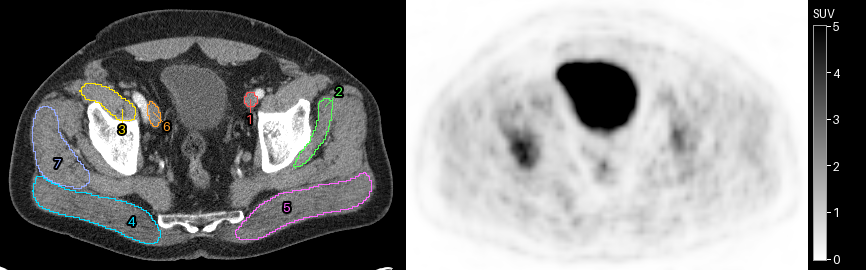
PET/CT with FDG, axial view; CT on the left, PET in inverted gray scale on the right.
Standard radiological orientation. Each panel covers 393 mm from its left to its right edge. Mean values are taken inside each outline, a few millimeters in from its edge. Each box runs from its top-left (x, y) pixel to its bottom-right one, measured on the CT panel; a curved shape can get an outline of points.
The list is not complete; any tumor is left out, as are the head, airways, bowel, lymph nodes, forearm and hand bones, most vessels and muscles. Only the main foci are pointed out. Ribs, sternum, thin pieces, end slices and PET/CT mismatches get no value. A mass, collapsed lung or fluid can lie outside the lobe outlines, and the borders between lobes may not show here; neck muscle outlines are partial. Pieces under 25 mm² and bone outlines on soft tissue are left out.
Pelvis.
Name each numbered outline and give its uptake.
1: left iliac vein
2: left gluteus minimus, SUVmean 0.9
3: right iliopsoas, SUVmean 1.1
4: right gluteus maximus, SUVmean 0.7
5: left gluteus maximus, SUVmean 0.6
6: right iliac vein
7: right gluteus medius, SUVmean 1.0
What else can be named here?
Urinary bladder: (164, 66) to (226, 128); peak above SUV 5, the top of the scale
Left iliac artery: (255, 89) to (263, 97)
Right iliac artery: (132, 92) to (146, 117)
Left gluteus medius: (287, 98) to (363, 183); SUVmean 0.9
Right gluteus minimus: outline (67, 103) (77, 107) (81, 132) (106, 161) (109, 171) (102, 171) (89, 163) (62, 128) (62, 106); SUVmean 1.0
Left iliopsoas: (262, 76) to (322, 109); SUVmean 0.8
Left ilium and acetabulum: (258, 100) to (309, 172); SUVmean 1.5
Right ilium: (87, 103) to (138, 174); SUVmean 1.9 outside the focus
Sacrum: (158, 210) to (243, 232); SUVmean 0.9
Increased uptake in or close to the urinary bladder lies at (151, 62) to (230, 130); peak above SUV 5, the top of the scale.
A focus of increased uptake lies in the right hip bone, at (110, 142) to (121, 161); peak SUV 4.7 in this picture.